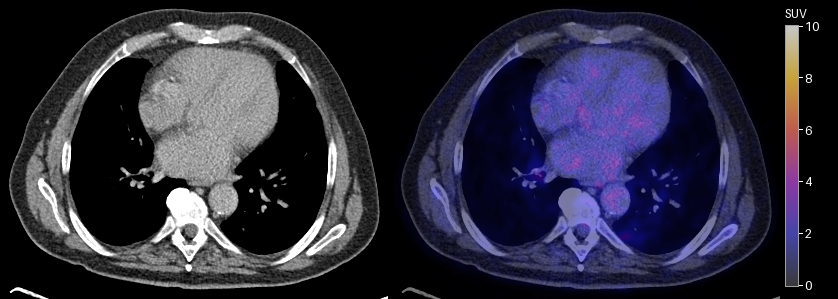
[18F]FDG PET/CT, axial view; left: CT; right: fused PET/CT.
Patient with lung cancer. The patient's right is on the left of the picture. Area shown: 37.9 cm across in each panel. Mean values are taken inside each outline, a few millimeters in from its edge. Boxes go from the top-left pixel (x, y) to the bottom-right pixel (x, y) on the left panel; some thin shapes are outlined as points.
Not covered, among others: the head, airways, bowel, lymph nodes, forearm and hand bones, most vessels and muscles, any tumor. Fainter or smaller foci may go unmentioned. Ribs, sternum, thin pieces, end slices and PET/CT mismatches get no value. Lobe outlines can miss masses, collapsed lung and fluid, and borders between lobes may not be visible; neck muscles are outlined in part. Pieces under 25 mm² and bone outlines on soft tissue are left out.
The slice passes through the chest.
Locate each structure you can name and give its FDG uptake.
Lower lobe of the left lung, (221, 122) to (326, 254), mean SUV 0.9. The lower lobe of the right lung is at (70, 144) to (184, 244), mean SUV 0.7. The middle lobe of the right lung is at (72, 59) to (152, 161), mean SUV 0.7. Upper lobe of the left lung outline (282, 61) (291, 65) (305, 82) (320, 121) (302, 124) (266, 154) (252, 158) (253, 151) (272, 137) (279, 123) (281, 88) (276, 68): mean SUV 0.6. Heart muscle outline (247, 54) (266, 59) (274, 68) (278, 84) (277, 121) (266, 138) (252, 147) (241, 146) (241, 142) (261, 127) (270, 106) (269, 79) (260, 64) (245, 64) (232, 78) (221, 100) (201, 104) (222, 71): mean SUV 1.6. The left atrium is at (161, 125) to (238, 177), mean SUV 2.2. The right atrium is at (138, 81) to (188, 132), mean SUV 2.0. The left ventricle is at (201, 64) to (269, 143), mean SUV 2.2. The right ventricle is at (167, 47) to (248, 106), mean SUV 1.8. The aorta is at (209, 184) to (238, 215), mean SUV 2.5. The left paraspinal muscles are at (195, 248) to (237, 271), mean SUV 1.0. Right paraspinal muscles (142, 245) to (183, 267): mean SUV 1.1. The left scapula is at outline (337, 225) (344, 226) (344, 230) (339, 236) (312, 254) (307, 253) (312, 246). The right scapula is at outline (40, 179) (53, 192) (58, 215) (67, 231) (61, 227) (50, 202) (41, 192) (38, 185). Sternum: (196, 30) to (221, 43). The vertebrae (parts of three levels) are at (167, 188) to (206, 240) and (173, 230) to (183, 240) and (172, 239) to (203, 260) and (185, 264) to (191, 271). Right ribs at outline (124, 45) (124, 50) (129, 53) (108, 67) (91, 90) (84, 95) (88, 84) (99, 68) and (62, 144) to (71, 172) and outline (70, 211) (105, 252) (114, 254) (101, 254) (93, 249) (76, 231) and (153, 219) to (173, 241). The left ribs are at (289, 56) to (309, 86) and (327, 142) to (335, 186) and outline (321, 218) (320, 226) (314, 237) (301, 251) (281, 263) (273, 263) (288, 255) (313, 224) and outline (210, 220) (240, 253) (227, 249) (207, 231) (206, 225).